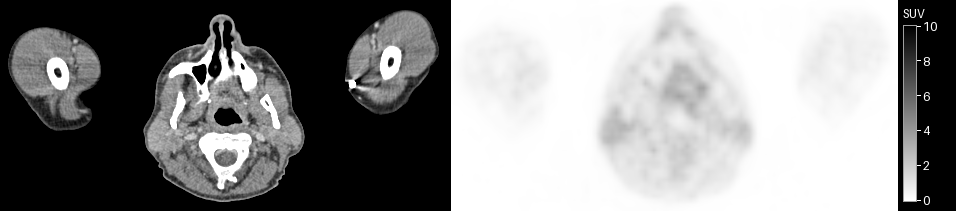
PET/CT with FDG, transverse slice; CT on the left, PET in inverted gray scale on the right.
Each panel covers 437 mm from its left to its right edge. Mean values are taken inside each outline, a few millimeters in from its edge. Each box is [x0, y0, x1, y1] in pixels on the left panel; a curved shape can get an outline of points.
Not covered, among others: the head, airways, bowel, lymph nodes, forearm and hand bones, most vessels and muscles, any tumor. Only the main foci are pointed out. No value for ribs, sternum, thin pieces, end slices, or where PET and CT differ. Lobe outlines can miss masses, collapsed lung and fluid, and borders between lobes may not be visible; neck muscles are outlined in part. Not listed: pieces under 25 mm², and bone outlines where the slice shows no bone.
Level of the upper cervical spine.
Outlined structures:
Left humerus: [380, 45, 400, 79]; mean SUV 0.5
Right humerus: [47, 57, 68, 89]; mean SUV 0.6
Cervical vertebra: [202, 133, 251, 188]; mean SUV 1.7
Focal uptake at the level of the upper neck, over 4 cm in front of the spine, at [245, 84, 254, 96]: SUV up to 3.6 here. Focal uptake at the level of the upper neck, near the midline, in front of the spine, at [214, 86, 234, 100]: SUV up to 3.6 here. A focus of increased uptake lies at the level of the upper neck, left of the midline, in front of the spine, at [237, 103, 242, 109]; SUV up to 3.2 here.